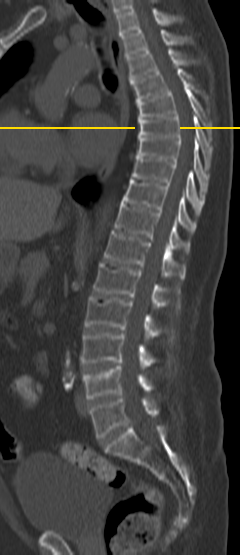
Sagittal CT along the spine; the yellow line, broken over the vertebra, marks the level of the next picture.
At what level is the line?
The line crosses the T7 vertebral body.
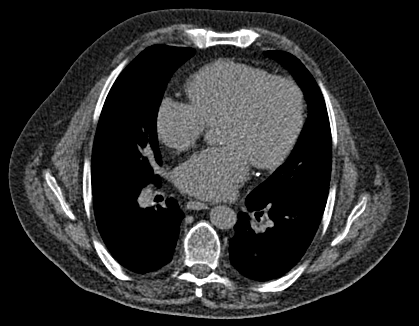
CT, axial slice, soft-tissue window.
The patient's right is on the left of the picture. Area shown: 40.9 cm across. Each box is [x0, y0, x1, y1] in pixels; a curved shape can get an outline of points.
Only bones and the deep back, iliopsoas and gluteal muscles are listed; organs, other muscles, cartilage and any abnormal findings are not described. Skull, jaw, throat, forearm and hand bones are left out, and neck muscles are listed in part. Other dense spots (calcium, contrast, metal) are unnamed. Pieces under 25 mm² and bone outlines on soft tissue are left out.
Structures:
- Part of T6: [196, 288, 201, 296]
- T7: [185, 224, 219, 269] and outline 213,271 232,282 233,289 219,281 206,281 197,284 195,281 179,278 180,274 190,273 197,279 204,279
- Left rib 5: [320, 85, 336, 144]
- Left rib 6: [322, 190, 333, 235]
- Left rib 7: outline 300,267 302,268 301,272 284,289 257,290 253,288 289,276
- Right rib 5: outline 122,63 121,70 116,74 112,86 105,96 98,118 94,121 94,113 100,94 109,76
- Right rib 6: [83, 163, 90, 218]
- Right rib 7: outline 96,242 130,279 119,278 108,269 97,252
- Sternum: [205, 31, 240, 45]
- Left scapula: [333, 199, 365, 243]
- Right scapula: [46, 174, 72, 217]
- Left paraspinal muscles: [205, 285, 241, 303]
- Right paraspinal muscles: [151, 282, 192, 298]